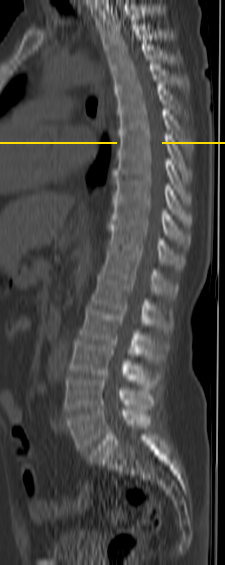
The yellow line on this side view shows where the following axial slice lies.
Level: T7.
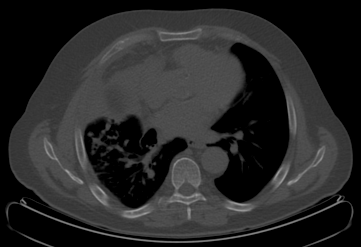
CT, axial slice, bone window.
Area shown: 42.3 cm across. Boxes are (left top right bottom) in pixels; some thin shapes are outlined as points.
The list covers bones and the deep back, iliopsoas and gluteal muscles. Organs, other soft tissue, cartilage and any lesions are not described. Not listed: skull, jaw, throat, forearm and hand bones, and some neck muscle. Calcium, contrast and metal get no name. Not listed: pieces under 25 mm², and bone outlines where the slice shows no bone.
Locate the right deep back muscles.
At (154 204 184 221).
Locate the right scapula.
Outline 45,139 51,145 61,165 80,179 82,183 75,181 55,159 46,153 44,148.
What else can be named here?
Right 6th rib: (90 185 107 205)
T7 vertebra: (172 158 200 189) and (159 192 205 205)
Right 4th rib: (101 44 119 63)
Right 5th rib: (75 131 86 169)
Sternum: (158 30 198 40)
Part of T6: (187 207 190 218)
Left 5th rib: (287 96 296 134)
Left scapula: outline 322,147 324,147 324,153 320,161 307,169 295,182 288,184 289,181 296,177 313,161 317,152
Left deep back muscles: (192 203 223 221)
Left 6th rib: (272 164 288 189)
Right 7th rib: outline 156,198 159,198 154,210 136,217 124,216 125,211 135,210 150,204
Left 7th rib: (222 200 252 211)